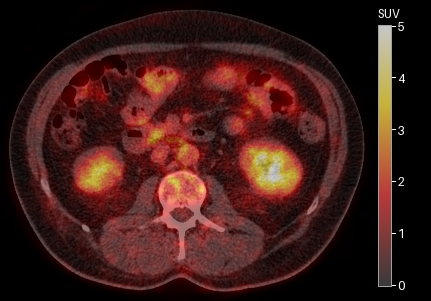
18F-FDG PET/CT, axial slice; PET fused with CT.
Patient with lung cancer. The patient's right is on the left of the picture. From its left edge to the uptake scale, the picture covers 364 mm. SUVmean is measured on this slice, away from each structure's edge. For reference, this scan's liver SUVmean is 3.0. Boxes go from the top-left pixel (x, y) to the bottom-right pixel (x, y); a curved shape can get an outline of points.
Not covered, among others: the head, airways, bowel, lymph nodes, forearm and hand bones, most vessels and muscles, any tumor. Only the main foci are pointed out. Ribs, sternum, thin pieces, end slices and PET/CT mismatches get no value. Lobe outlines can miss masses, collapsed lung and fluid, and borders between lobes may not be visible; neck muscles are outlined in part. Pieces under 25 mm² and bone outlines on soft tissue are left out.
Abdominal level.
The left kidney is at (238, 137) to (302, 193), SUVmean about 3.0, similar to the liver. Right kidney (74, 146) to (124, 192): SUVmean about 2.5, below the liver. The pancreas is at (145, 122) to (171, 136), SUVmean about 2.2, below the liver. The aorta is at (178, 143) to (199, 164), SUVmean about 2.2, below the liver. The inferior vena cava is at (151, 145) to (168, 161), SUVmean about 1.9, below the liver. Left deep back muscles, (188, 228) to (259, 272), SUVmean about 0.7. Right deep back muscles, (103, 230) to (176, 272), SUVmean about 0.8. The left psoas is at (206, 177) to (231, 218), SUVmean about 0.6. Right psoas, (134, 179) to (154, 216), SUVmean about 0.8. Vertebra outline (175, 171) (188, 171) (202, 180) (205, 196) (199, 206) (199, 215) (224, 228) (218, 230) (195, 219) (194, 224) (184, 231) (184, 258) (179, 259) (180, 234) (177, 228) (169, 227) (165, 221) (154, 221) (165, 212) (158, 198) (158, 186) (163, 177): SUVmean about 2.1. The right ribs are at (41, 179) to (50, 195) and (83, 225) to (88, 230). Left rib: (308, 197) to (318, 213).
On PET there is increased uptake at (267, 163) to (280, 181), in or next to the left kidney (peak over SUV 5, where the scale ends).